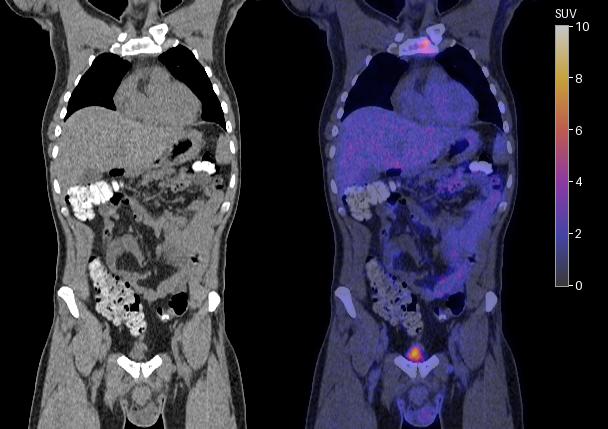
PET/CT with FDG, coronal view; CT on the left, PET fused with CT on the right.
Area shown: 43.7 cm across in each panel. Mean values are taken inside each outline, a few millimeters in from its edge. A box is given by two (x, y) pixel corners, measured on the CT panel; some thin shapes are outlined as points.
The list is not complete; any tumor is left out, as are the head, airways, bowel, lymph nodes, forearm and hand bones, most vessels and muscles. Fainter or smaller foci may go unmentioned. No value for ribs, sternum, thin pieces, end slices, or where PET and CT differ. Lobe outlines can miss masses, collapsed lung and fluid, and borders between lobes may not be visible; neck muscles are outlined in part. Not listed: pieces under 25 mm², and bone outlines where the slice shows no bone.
The plane lies in the front part of the trunk.
Anatomy and uptake:
Urinary bladder: (129, 348)-(143, 361); peak SUV 8.2 in this picture
Gallbladder: (79, 169)-(102, 184); SUVmean 1.8, below the liver
Liver: (56, 107)-(179, 194); SUVmean 2.2
Left lower lobe: (211, 118)-(224, 128)
Right lower lobe: (65, 112)-(69, 119)
Right middle lobe: (66, 81)-(118, 113); SUVmean 0.5, well below the liver
Left upper lobe: outline (179, 45) (192, 52) (196, 61) (204, 69) (212, 86) (212, 91) (220, 105) (222, 119) (209, 119) (208, 121) (202, 119) (203, 105) (199, 97) (184, 81) (175, 78) (171, 71) (168, 70) (168, 67) (159, 59) (161, 54); SUVmean 0.4, well below the liver
Right upper lobe: (79, 52)-(129, 81); SUVmean 0.4, well below the liver
Pancreas: (138, 169)-(174, 183); SUVmean 1.4, below the liver
Spleen: (215, 135)-(229, 162); SUVmean 1.5, below the liver
Stomach: (152, 129)-(201, 166) and (127, 169)-(143, 173); SUVmean 1.5, below the liver
Myocardium: (155, 82)-(199, 125); SUVmean 2.1, similar to the liver
Right atrium: (113, 77)-(140, 117); SUVmean 1.3, below the liver
Left ventricle: (165, 88)-(193, 121); SUVmean 1.9, similar to the liver
Right ventricle: (138, 73)-(168, 125); SUVmean 1.7, below the liver
Left external iliac or femoral artery: (174, 328)-(179, 340)
Left femoral artery: (183, 363)-(187, 370)
Right external iliac or femoral artery: (103, 326)-(109, 336)
Left external iliac or femoral vein: (171, 335)-(182, 368)
Right external iliac or femoral vein: (105, 335)-(111, 349)
Pulmonary artery: (152, 67)-(165, 76)
Right gluteus minimus: (63, 303)-(70, 327)
Left iliopsoas: (180, 303)-(207, 370); SUVmean 0.8
Right iliopsoas: (75, 305)-(103, 376); SUVmean 0.8
Left pubic bone: (141, 354)-(161, 377); SUVmean 1.8
Left ilium: (208, 290)-(219, 310); SUVmean 1.3
Right ilium: (57, 287)-(78, 317); SUVmean 1.5
Right pubic bone: (117, 356)-(139, 377); SUVmean 1.7
Left clavicle: (149, 24)-(166, 44); SUVmean 1.7
Right clavicle: (118, 34)-(125, 42)
Sternum: (121, 36)-(159, 55)
Right ribs: (89, 56)-(93, 65) and (75, 75)-(79, 85) and (65, 92)-(69, 100) and (60, 109)-(65, 117) and (55, 126)-(59, 134) and (52, 146)-(57, 156) and (54, 178)-(57, 192)
Left ribs: (193, 51)-(198, 57) and (205, 66)-(210, 76) and (213, 84)-(218, 93) and (221, 101)-(226, 111) and (225, 122)-(231, 130) and (230, 141)-(233, 151) and (230, 174)-(234, 184) and (222, 202)-(229, 207)
A focus of increased uptake lies in the sternum, at (142, 37)-(153, 51); peak SUV 5.9 in this picture.